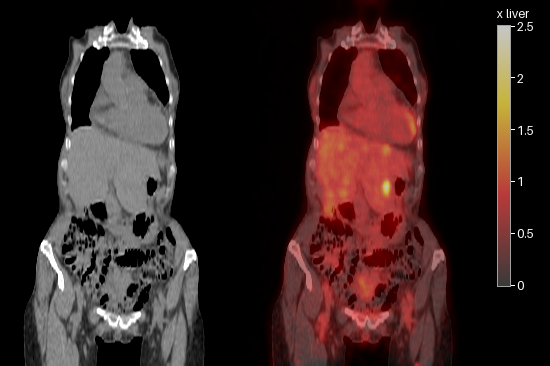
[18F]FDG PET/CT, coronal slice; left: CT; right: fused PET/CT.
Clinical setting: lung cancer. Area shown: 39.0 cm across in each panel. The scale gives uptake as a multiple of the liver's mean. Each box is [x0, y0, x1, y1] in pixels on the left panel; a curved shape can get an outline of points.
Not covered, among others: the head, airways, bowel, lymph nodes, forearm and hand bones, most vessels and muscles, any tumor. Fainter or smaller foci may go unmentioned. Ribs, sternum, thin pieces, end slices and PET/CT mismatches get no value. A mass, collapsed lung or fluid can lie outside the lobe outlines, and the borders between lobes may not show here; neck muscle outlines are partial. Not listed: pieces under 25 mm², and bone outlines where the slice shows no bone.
The plane lies in the front part of the trunk.
The liver is at [67, 125, 159, 205], mean uptake on this slice 1.0 times the whole liver's mean. Right middle lobe, [71, 78, 96, 127], mean uptake 0.3 times the liver's. The left upper lobe is at [131, 50, 169, 102], mean uptake 0.4 times the liver's. Right upper lobe [75, 47, 107, 87]: mean uptake 0.3 times the liver's. The stomach is at [145, 175, 157, 196]. The myocardium is at [131, 103, 168, 143], mean uptake 0.8 times the liver's. Right atrium [90, 88, 110, 124]: mean uptake 0.7 times the liver's. Left ventricle, [141, 113, 164, 140], mean uptake 0.8 times the liver's. Right ventricle [106, 88, 147, 143]: mean uptake 0.8 times the liver's. Aorta, [101, 53, 126, 105], mean uptake 0.8 times the liver's. Left external iliac or femoral artery at [158, 294, 164, 318]. The right external iliac or femoral artery is at [75, 285, 79, 290]. Left external iliac or femoral vein: [153, 300, 159, 321]. The right external iliac or femoral vein is at [77, 291, 83, 312]. Pulmonary artery [126, 75, 143, 90]: mean uptake 0.7 times the liver's. The right gluteus medius is at [37, 269, 44, 290]. Right gluteus minimus: [45, 257, 52, 287]. Left iliopsoas [166, 266, 181, 312]: mean uptake 0.3 times the liver's. Right iliopsoas, [56, 266, 75, 318], mean uptake 0.4 times the liver's. Left pubic bone [119, 313, 140, 331]: mean uptake 0.6 times the liver's. Left ilium at [184, 250, 195, 268]. The right ilium is at outline 42,241 47,241 50,244 55,265 63,278 62,290 59,287 59,275 56,269 53,268 48,257 42,252, mean uptake 0.6 times the liver's. The right pubic bone is at [97, 310, 118, 327]. Left clavicle at [133, 28, 139, 37]. Right clavicle: [104, 28, 111, 37]. The sternum is at [103, 34, 137, 49]. Right ribs at [81, 53, 83, 58] and [72, 78, 73, 83] and [69, 97, 70, 105] and [68, 116, 71, 124] and [66, 138, 69, 146] and [62, 160, 65, 165]. The left ribs are at [159, 59, 161, 65] and [166, 75, 168, 83] and [169, 94, 171, 102] and [169, 119, 171, 124] and [170, 138, 173, 146].